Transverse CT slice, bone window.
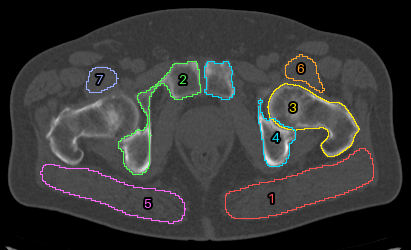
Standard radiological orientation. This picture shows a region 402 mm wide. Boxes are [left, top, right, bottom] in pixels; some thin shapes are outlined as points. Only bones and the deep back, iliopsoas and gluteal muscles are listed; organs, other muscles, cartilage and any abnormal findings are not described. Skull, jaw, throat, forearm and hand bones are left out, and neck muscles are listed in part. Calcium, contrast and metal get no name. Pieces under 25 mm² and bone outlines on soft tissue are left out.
Pelvic level.
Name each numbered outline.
1: left gluteus maximus
2: right acetabulum, ischium and pubic bone
3: left femur
4: left hip bone
5: right gluteus maximus
6: left iliopsoas
7: right iliopsoas
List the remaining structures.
Right femur: [46, 92, 139, 165]